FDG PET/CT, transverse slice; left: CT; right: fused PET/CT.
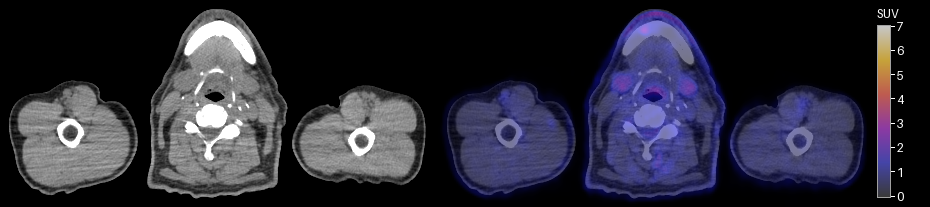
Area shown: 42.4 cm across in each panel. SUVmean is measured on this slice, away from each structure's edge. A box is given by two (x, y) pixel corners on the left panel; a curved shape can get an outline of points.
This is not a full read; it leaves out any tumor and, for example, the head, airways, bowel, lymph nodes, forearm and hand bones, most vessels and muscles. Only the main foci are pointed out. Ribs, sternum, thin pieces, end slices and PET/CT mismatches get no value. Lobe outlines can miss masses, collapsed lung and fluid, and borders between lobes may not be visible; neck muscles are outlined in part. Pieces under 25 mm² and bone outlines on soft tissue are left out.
Level of the middle cervical spine.
On this slice:
Left humerus: (349, 127)-(374, 155); mean SUV 0.7
Right humerus: (58, 119)-(82, 147); mean SUV 0.6
Cervical vertebrae (parts of two levels): (201, 105)-(222, 126) and (197, 112)-(204, 125) and (219, 113)-(226, 125) and (186, 122)-(196, 131) and (222, 125)-(237, 132) and (205, 132)-(237, 159)